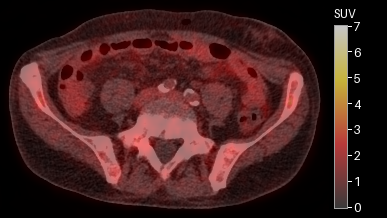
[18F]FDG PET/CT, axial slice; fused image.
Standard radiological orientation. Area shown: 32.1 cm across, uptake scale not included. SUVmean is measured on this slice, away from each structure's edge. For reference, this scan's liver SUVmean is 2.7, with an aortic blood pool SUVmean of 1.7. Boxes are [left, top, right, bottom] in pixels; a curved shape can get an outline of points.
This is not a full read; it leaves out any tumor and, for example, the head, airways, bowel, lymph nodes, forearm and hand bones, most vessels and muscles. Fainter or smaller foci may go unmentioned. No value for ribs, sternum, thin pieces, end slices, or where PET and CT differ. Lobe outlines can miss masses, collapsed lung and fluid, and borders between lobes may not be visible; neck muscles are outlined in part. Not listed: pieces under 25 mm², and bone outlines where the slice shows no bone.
The slice passes through the pelvis.
[{"structure": "left common iliac artery", "location": "[183, 89, 199, 105]"}, {"structure": "right common iliac artery", "location": "[159, 78, 175, 91]"}, {"structure": "left common iliac vein", "location": "[162, 91, 184, 102]"}, {"structure": "right common iliac vein", "location": "[134, 87, 156, 106]", "uptake": "SUVmean about 1.6, below the liver"}, {"structure": "left deep back muscles", "location": "[171, 164, 209, 197]", "uptake": "SUVmean about 1.0"}, {"structure": "right deep back muscles", "location": "[122, 160, 158, 193]", "uptake": "SUVmean about 1.0"}, {"structure": "left gluteus medius", "location": "outline 302,100 306,103 306,117 295,136 275,153 234,174 237,160 278,129", "uptake": "SUVmean about 1.0"}, {"structure": "right gluteus medius", "location": "outline 22,98 27,98 46,120 90,149 98,160 98,170 42,139 26,120", "uptake": "SUVmean about 1.1"}, {"structure": "left psoas", "location": "[202, 84, 230, 120]", "uptake": "SUVmean about 1.1"}, {"structure": "left iliacus", "location": "[262, 97, 284, 130] and [231, 137, 250, 140]"}, {"structure": "right psoas", "location": "[102, 80, 133, 114]", "uptake": "SUVmean about 1.0"}, {"structure": "right iliacus", "location": "[71, 124, 90, 133]"}, {"structure": "left ilium", "location": "outline 294,71 301,75 302,85 292,113 266,136 243,150 225,177 224,187 214,191 210,174 220,146 252,141 276,122 285,106 288,80", "uptake": "SUVmean about 2.0"}, {"structure": "right ilium", "location": "outline 31,61 38,64 45,102 60,120 88,137 102,135 109,138 121,172 116,183 106,180 99,158 87,143 37,105 20,76 22,67", "uptake": "SUVmean about 1.7"}, {"structure": "vertebra", "location": "[119, 114, 213, 177]", "uptake": "SUVmean about 1.6"}]